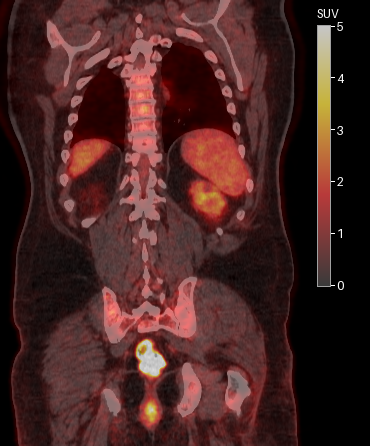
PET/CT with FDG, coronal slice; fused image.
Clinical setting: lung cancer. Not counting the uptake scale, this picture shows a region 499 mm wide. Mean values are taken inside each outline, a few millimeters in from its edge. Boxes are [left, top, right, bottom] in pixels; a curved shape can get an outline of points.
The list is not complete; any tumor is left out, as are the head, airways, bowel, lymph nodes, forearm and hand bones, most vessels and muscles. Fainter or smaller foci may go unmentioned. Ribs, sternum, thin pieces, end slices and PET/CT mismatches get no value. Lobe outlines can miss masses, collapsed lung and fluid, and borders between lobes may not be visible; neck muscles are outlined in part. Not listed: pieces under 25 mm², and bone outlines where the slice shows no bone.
The plane lies in the back part of the trunk.
[{"structure": "left kidney", "location": "[190, 178, 226, 216]", "uptake": "SUVmean 2.4"}, {"structure": "liver", "location": "[69, 138, 109, 174]", "uptake": "SUVmean 2.2"}, {"structure": "left lower lobe", "location": "[161, 44, 234, 149]", "uptake": "SUVmean 0.6"}, {"structure": "right lower lobe", "location": "[72, 66, 123, 148]", "uptake": "SUVmean 0.6"}, {"structure": "spleen", "location": "[180, 129, 245, 195]", "uptake": "SUVmean 1.9"}, {"structure": "aorta", "location": "[163, 86, 170, 100]"}, {"structure": "left deep back muscles", "location": "[150, 210, 192, 289] and [141, 10, 161, 37]", "uptake": "SUVmean 0.5"}, {"structure": "right deep back muscles", "location": "[93, 212, 140, 305] and [113, 21, 134, 51]", "uptake": "SUVmean 0.5"}, {"structure": "left gluteus maximus", "location": "[236, 346, 262, 379]", "uptake": "SUVmean 0.6"}, {"structure": "right gluteus maximus", "location": "[44, 313, 101, 445]", "uptake": "SUVmean 0.5"}, {"structure": "left gluteus medius", "location": "[194, 280, 258, 349]", "uptake": "SUVmean 0.5"}, {"structure": "right gluteus medius", "location": "[87, 292, 101, 323]", "uptake": "SUVmean 0.5"}, {"structure": "left ilium", "location": "[175, 276, 195, 337]", "uptake": "SUVmean 1.3"}, {"structure": "left hip bone", "location": "[177, 362, 200, 415]", "uptake": "SUVmean 1.1"}, {"structure": "right ilium", "location": "[102, 287, 119, 342]", "uptake": "SUVmean 1.5"}, {"structure": "right ischium", "location": "[104, 388, 119, 415]", "uptake": "SUVmean 0.5"}, {"structure": "sacrum", "location": "[115, 301, 178, 340]", "uptake": "SUVmean 1.3"}, {"structure": "left femur", "location": "[225, 371, 249, 414]", "uptake": "SUVmean 0.6"}, {"structure": "left scapula", "location": "outline 220,0 229,0 229,2 223,13 218,17 217,29 229,47 232,60 240,75 241,90 237,85 227,47 224,40 214,29 214,26 211,23 193,25 183,18 183,16 186,17 191,23 205,23 216,15", "uptake": "SUVmean 0.7"}, {"structure": "right scapula", "location": "outline 48,21 53,24 65,43 71,47 80,47 87,44 98,33 96,41 89,48 76,51 73,54 70,59 65,85 64,75 69,64 68,54 62,46 52,46 49,43", "uptake": "SUVmean 1.0"}, {"structure": "vertebrae (parts of 16 levels)", "location": "[136, 14, 140, 23] and [136, 28, 142, 37] and [130, 35, 159, 53] and [140, 49, 150, 71] and [125, 51, 138, 62] and [129, 70, 151, 86] and [129, 87, 153, 102] and [129, 103, 154, 118] and [130, 119, 155, 134] and [132, 136, 156, 153] and [132, 154, 138, 165] and [149, 154, 155, 165] and [130, 170, 139, 190] and [147, 171, 155, 188] and [120, 189, 164, 218] and [153, 210, 158, 219] and [129, 212, 133, 221] and [139, 220, 151, 237] and [152, 234, 156, 244] and [142, 245, 146, 261] and [143, 268, 148, 282] and [141, 285, 150, 296] and [160, 294, 161, 300]", "uptake": "SUVmean 1.5"}, {"structure": "right ribs", "location": "outline 104,49 107,49 108,51 106,57 101,58 85,69 87,61 and [108, 56, 121, 67] and [121, 65, 129, 78] and [76, 79, 88, 90] and [71, 96, 80, 106] and [68, 114, 76, 125] and [64, 131, 71, 142] and [128, 135, 131, 141] and [61, 150, 67, 162] and [126, 154, 130, 162] and [60, 175, 67, 186] and [120, 175, 128, 188] and [64, 199, 72, 211] and [81, 220, 92, 226]"}, {"structure": "left ribs", "location": "[175, 28, 201, 41] and [160, 38, 170, 46] and [205, 51, 216, 62] and [152, 51, 160, 62] and [150, 65, 155, 74] and [215, 70, 224, 79] and [222, 87, 231, 97] and [227, 103, 234, 114] and [233, 122, 239, 134] and [239, 145, 244, 158] and [157, 154, 160, 162] and [157, 178, 164, 188] and [247, 180, 252, 191] and [237, 210, 243, 219] and [218, 229, 221, 233]"}]
There is also increased uptake at [136, 339, 164, 375] and [148, 406, 153, 412] (brightest of these: peak above SUV 5, the top of the scale), outside the named organs.